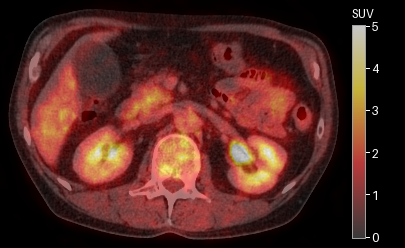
PET/CT with FDG, axial view; PET fused with CT.
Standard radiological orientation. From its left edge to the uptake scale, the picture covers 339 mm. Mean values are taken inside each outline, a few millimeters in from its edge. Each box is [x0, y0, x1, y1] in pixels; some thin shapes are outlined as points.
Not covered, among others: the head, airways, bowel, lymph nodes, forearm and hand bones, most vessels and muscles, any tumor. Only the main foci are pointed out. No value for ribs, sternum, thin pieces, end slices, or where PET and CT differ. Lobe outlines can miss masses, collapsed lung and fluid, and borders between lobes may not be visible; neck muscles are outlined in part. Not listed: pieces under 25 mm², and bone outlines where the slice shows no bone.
Abdominal level.
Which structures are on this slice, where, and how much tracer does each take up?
Structures:
Gallbladder: [73, 41, 120, 97]; SUVmean 0.5, well below the liver
Left kidney: [227, 135, 286, 192]; SUVmean 2.9, above the liver
Right kidney: [73, 125, 132, 183]; SUVmean 2.6, above the liver
Liver: outline 97,32 115,34 104,43 88,40 76,47 72,72 83,103 66,130 56,160 48,163 31,135 31,110 51,73 74,42 88,33; SUVmean 2.0
Pancreas: [133, 72, 170, 112]; SUVmean 2.3, above the liver
Aorta: [174, 109, 198, 132]; SUVmean 2.1, similar to the liver
Inferior vena cava: [141, 112, 158, 123]
Left deep back muscles: [174, 199, 261, 229]; SUVmean 1.1
Right deep back muscles: [77, 195, 166, 226]; SUVmean 1.0
Left psoas: [202, 161, 209, 184]
Right psoas: [139, 161, 144, 177]
Vertebra: [130, 135, 204, 214]; SUVmean 2.6
Right ribs: [30, 52, 38, 80] and [24, 127, 29, 143] and [57, 178, 70, 189]
Left ribs: [318, 118, 323, 137] and [282, 182, 295, 192]
Increased uptake in or close to the left kidney lies at [231, 143, 250, 162], [255, 173, 265, 179] and [263, 147, 274, 162]; brightest of these: peak above SUV 5, the top of the scale. Increased uptake in or close to the right kidney lies at [90, 147, 100, 158] and [108, 147, 117, 158]; highest among them: peak above SUV 5, the top of the scale.